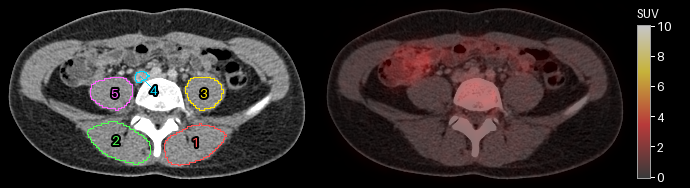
[18F]FDG PET/CT, axial view; CT on the left, PET fused with CT on the right.
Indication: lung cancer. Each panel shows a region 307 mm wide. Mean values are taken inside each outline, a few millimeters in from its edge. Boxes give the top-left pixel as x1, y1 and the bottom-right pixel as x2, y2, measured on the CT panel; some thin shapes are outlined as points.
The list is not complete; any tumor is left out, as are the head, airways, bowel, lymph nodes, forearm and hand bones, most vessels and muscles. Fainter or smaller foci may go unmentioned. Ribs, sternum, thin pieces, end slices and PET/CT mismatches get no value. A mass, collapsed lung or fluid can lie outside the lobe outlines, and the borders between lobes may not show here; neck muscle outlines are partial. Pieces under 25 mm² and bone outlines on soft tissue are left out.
Level of the iliac crests.
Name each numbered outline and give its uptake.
1: left deep back muscles, SUVmean about 0.6
2: right deep back muscles, SUVmean about 0.5
3: left psoas, SUVmean about 0.7
4: right common iliac vein
5: right psoas, SUVmean about 0.6
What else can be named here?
Left common iliac artery: x1=168 y1=69 x2=177 y2=77
Right common iliac artery: x1=150 y1=66 x2=160 y2=74
Left common iliac vein: x1=151 y1=74 x2=166 y2=76
Left ilium: x1=245 y1=94 x2=271 y2=116
Vertebrae (parts of two levels): x1=136 y1=78 x2=183 y2=110 and x1=131 y1=117 x2=138 y2=124 and outline 144,118 155,131 161,131 168,120 177,125 177,130 171,130 161,138 160,153 157,156 155,141 135,127; SUVmean about 1.9